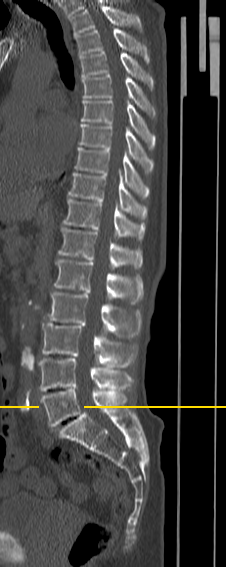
Sagittal CT along the spine; the yellow line, broken over the vertebra, marks the level of the next picture.
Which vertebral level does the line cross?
The line crosses the L5 vertebral body.
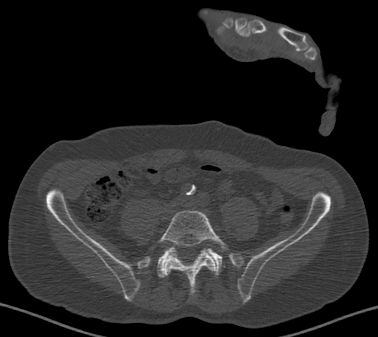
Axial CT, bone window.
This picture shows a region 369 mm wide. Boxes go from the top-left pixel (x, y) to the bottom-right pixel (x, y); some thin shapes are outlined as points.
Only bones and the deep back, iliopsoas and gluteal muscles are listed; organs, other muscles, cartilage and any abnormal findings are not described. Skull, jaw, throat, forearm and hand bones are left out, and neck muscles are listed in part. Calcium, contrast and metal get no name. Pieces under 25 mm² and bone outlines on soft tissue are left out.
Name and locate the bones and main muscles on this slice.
On this slice:
- L5 vertebra: (161, 211) to (225, 247) and outline (201, 251) (211, 257) (217, 275) (214, 270) (203, 265) (194, 274) (193, 287) (185, 270) (172, 268) (165, 275) (169, 256) (176, 257) (181, 265) (191, 266)
- Left ilium: outline (317, 191) (325, 191) (330, 196) (327, 213) (307, 235) (265, 262) (254, 280) (250, 299) (243, 304) (237, 280) (245, 272) (249, 260) (269, 246) (287, 239) (305, 222) (312, 196)
- Right ilium: outline (55, 186) (62, 191) (73, 221) (117, 259) (131, 265) (134, 278) (140, 283) (131, 301) (125, 298) (117, 277) (100, 257) (78, 241) (49, 211) (46, 192)
- Sacrum: (228, 253) to (244, 267) and (137, 257) to (151, 268)
- Left deep back muscles: (200, 277) to (236, 312)
- Right deep back muscles: (141, 274) to (185, 308)
- Left gluteus medius: outline (322, 222) (327, 223) (327, 236) (321, 250) (293, 275) (267, 290) (257, 290) (258, 277) (266, 265)
- Right gluteus medius: outline (48, 217) (108, 269) (117, 282) (114, 292) (84, 275) (58, 250) (49, 235)
- Left psoas: (220, 197) to (257, 238)
- Left iliacus: (255, 229) to (290, 250)
- Right psoas: (121, 199) to (162, 239)
- Right iliacus: (80, 223) to (117, 252)